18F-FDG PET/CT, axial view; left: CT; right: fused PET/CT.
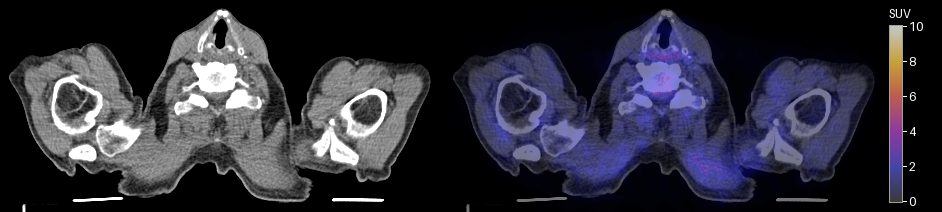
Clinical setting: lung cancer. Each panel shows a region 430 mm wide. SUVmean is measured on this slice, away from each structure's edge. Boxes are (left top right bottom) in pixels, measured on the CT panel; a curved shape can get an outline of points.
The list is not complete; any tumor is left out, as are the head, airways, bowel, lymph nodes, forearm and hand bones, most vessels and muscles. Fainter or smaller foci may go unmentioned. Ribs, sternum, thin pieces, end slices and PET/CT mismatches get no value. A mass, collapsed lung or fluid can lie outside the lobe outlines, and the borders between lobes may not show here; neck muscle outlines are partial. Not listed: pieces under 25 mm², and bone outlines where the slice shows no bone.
Lower neck.
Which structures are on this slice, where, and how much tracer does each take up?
Left deep back muscles (part) (224 110 248 142): SUVmean 1.1. The right deep back muscles (part) are at (182 110 209 138), SUVmean 1.3. Left clavicle at (313 131 329 155). The right clavicle is at (96 120 140 154), SUVmean 1.0. Left humerus, (337 88 386 139), SUVmean 0.7. The right humerus is at (52 75 102 134), SUVmean 0.6. Left scapula, (327 119 357 164), SUVmean 0.7. Right scapula, (70 144 95 160), SUVmean 0.8. The vertebrae (parts of three levels) are at (193 63 200 69) and (207 63 234 66) and (182 66 248 91) and (227 90 246 106) and (232 92 241 97) and (190 95 208 106) and (239 95 260 108) and (175 99 191 112), SUVmean 2.2.
A focus of increased uptake lies in the lower neck, near the midline, in front of the spine, at (206 52 235 58); peak SUV 3.2 in this picture.